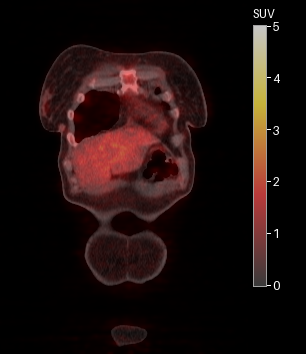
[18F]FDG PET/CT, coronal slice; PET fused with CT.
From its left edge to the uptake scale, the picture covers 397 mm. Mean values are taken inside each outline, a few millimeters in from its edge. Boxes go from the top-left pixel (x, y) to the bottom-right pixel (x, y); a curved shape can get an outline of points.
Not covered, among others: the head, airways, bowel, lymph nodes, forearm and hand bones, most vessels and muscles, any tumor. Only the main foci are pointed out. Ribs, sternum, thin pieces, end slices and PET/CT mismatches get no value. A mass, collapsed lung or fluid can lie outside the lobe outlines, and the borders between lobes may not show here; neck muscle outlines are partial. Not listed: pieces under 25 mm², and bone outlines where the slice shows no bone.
The plane lies in the front part of the trunk.
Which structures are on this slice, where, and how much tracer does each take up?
Structures:
Liver: (73, 127) to (156, 186)
Right middle lobe: (75, 94) to (117, 139); SUVmean 0.3, well below the liver
Sternum: (119, 69) to (137, 93)
Right ribs: (77, 94) to (84, 102) and (69, 111) to (73, 119) and (68, 133) to (76, 145)
Left ribs: (166, 92) to (169, 98) and (175, 109) to (176, 115)